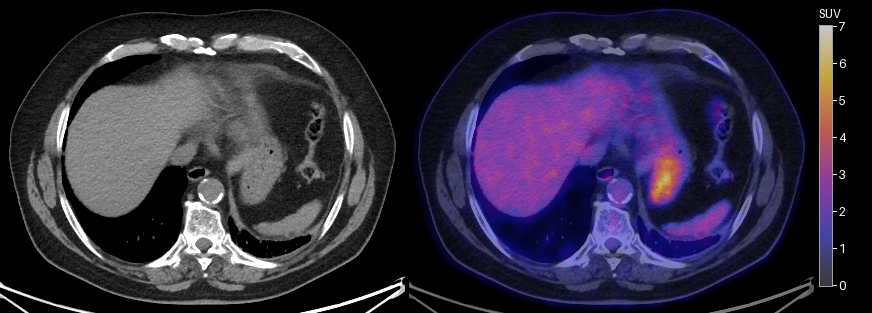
[18F]FDG PET/CT, transverse slice; left: CT; right: fused PET/CT.
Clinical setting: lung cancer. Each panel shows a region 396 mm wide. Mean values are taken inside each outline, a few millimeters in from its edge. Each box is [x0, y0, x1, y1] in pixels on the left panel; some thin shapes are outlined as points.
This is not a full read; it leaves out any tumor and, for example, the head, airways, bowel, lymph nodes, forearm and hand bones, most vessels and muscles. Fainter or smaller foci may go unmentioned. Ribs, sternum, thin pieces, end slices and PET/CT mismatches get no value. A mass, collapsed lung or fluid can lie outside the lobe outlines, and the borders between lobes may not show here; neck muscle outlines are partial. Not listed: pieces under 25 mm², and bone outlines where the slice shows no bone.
Lower chest and upper abdomen.
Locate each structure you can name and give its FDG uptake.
Liver [65, 67, 206, 215] and [230, 151, 248, 169]: SUVmean 2.6. The left lower lobe is at outline 229,221 258,241 283,242 304,236 309,240 286,254 259,257 239,246, SUVmean 1.4, below the liver. The right lower lobe is at [64, 167, 186, 261], SUVmean 0.8, well below the liver. The right middle lobe is at outline 147,54 155,58 130,67 109,83 88,92 72,114 79,90 98,68 129,56. Spleen [256, 201, 321, 235]: SUVmean 2.5, similar to the liver. The stomach is at [241, 94, 283, 203], SUVmean 3.9; within 1 cm of its outline or inside it: peak SUV 6.3 in this picture. Myocardium at [229, 118, 263, 144]. Aorta, [198, 178, 223, 201], SUVmean 1.9, below the liver. The inferior vena cava is at [170, 144, 195, 164], SUVmean 2.0, below the liver. Left deep back muscles, [209, 259, 256, 282], SUVmean 0.8. Right deep back muscles [153, 259, 199, 281]: SUVmean 0.8. Sternum: [195, 45, 213, 53]. The vertebrae (parts of two levels) are at [184, 203, 225, 253] and [198, 258, 210, 268], SUVmean 1.6. Right ribs: [101, 50, 114, 63] and [57, 109, 67, 151] and outline 61,199 66,203 89,243 100,257 90,250 75,232 64,211 and outline 181,235 184,237 185,243 170,264 147,266 166,254. Left ribs: [292, 46, 320, 74] and [344, 116, 352, 153] and [319, 197, 341, 238] and outline 226,235 246,255 275,265 260,267 238,262 223,242.